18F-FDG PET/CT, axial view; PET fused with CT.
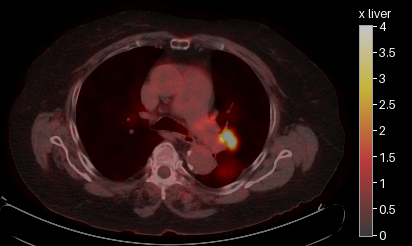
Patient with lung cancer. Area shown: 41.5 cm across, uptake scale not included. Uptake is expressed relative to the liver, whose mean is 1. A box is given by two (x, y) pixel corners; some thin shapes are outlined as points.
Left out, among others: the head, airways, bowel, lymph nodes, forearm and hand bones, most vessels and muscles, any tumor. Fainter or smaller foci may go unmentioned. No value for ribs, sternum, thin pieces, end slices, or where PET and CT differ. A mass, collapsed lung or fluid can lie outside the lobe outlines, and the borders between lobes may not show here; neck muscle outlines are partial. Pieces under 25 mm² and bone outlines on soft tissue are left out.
Chest.
Outlined structures:
Left lower lobe: outline (222, 152) (247, 165) (228, 183) (211, 187) (199, 180) (197, 175) (209, 174) (214, 170) (217, 156)
Right lower lobe: (94, 136)-(160, 179); mean uptake 0.3 times the liver's
Left upper lobe: (213, 51)-(269, 165); mean uptake 0.2 times the liver's
Right upper lobe: (76, 47)-(160, 161); mean uptake 0.2 times the liver's
Aorta: (151, 65)-(180, 96) and (187, 144)-(214, 174); mean uptake 0.7 times the liver's
Pulmonary artery: (174, 72)-(219, 146); mean uptake 0.8 times the liver's
Left deep back muscles: (167, 185)-(194, 205); mean uptake 0.5 times the liver's
Right deep back muscles: (133, 184)-(159, 203); mean uptake 0.4 times the liver's
Left scapula: (244, 150)-(290, 187)
Right scapula: (51, 136)-(90, 180)
Sternum: (171, 39)-(189, 49)
Vertebrae (parts of two levels): (154, 143)-(176, 161) and (145, 158)-(188, 187) and (161, 188)-(165, 198)
Right ribs: (107, 42)-(134, 57) and (72, 78)-(83, 106) and (70, 123)-(78, 142) and (78, 154)-(94, 175) and (144, 158)-(151, 168)
Left ribs: (267, 105)-(275, 137) and (252, 152)-(265, 170) and (176, 160)-(193, 178) and (218, 181)-(243, 194)
Focal uptake in the left lung field, in or next to the left upper lobe, at (219, 128)-(238, 151): peak above 4 times the liver's mean, the top of the scale.